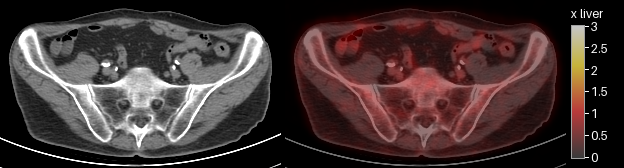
[18F]FDG PET/CT, axial slice; CT on the left, PET fused with CT on the right.
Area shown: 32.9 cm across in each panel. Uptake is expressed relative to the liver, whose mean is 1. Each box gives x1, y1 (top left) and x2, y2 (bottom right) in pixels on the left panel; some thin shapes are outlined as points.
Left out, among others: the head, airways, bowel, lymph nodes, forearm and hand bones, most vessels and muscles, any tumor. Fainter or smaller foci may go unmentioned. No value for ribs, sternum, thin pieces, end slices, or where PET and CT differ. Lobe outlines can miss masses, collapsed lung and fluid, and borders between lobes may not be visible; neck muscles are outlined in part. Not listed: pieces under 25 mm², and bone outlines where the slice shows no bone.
Pelvis.
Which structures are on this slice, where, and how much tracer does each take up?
[{"structure": "left iliac artery", "location": "x1=175 y1=58 x2=179 y2=64"}, {"structure": "right iliac artery", "location": "x1=102 y1=60 x2=110 y2=66"}, {"structure": "left iliac vein", "location": "x1=170 y1=70 x2=180 y2=77"}, {"structure": "right iliac vein", "location": "x1=103 y1=68 x2=112 y2=75"}, {"structure": "left deep back muscles", "location": "x1=144 y1=134 x2=165 y2=149", "uptake": "mean uptake 0.4 times the liver's"}, {"structure": "right deep back muscles", "location": "x1=112 y1=132 x2=134 y2=149", "uptake": "mean uptake 0.4 times the liver's"}, {"structure": "left gluteus maximus", "location": "outline 221,116 223,116 222,120 215,127 195,139 186,140 194,128"}, {"structure": "right gluteus maximus", "location": "x1=61 y1=115 x2=89 y2=139"}, {"structure": "left gluteus medius", "location": "outline 263,60 266,63 265,72 247,96 208,119 197,120 199,112 211,96 245,78", "uptake": "mean uptake 0.3 times the liver's"}, {"structure": "right gluteus medius", "location": "outline 17,60 66,96 78,109 80,117 63,114 39,95 18,71", "uptake": "mean uptake 0.3 times the liver's"}, {"structure": "left iliopsoas", "location": "x1=180 y1=53 x2=236 y2=82", "uptake": "mean uptake 0.2 times the liver's"}, {"structure": "right iliopsoas", "location": "x1=45 y1=54 x2=97 y2=83", "uptake": "mean uptake 0.3 times the liver's"}, {"structure": "left ilium", "location": "outline 249,32 257,34 262,41 253,64 241,75 215,88 203,101 185,133 175,141 170,140 167,134 189,99 191,86 214,83 230,73 240,60", "uptake": "mean uptake 0.5 times the liver's"}, {"structure": "right ilium", "location": "outline 30,28 35,31 43,61 56,75 72,84 89,85 90,98 111,133 107,141 95,136 68,91 27,62 19,45 19,38", "uptake": "mean uptake 0.5 times the liver's"}, {"structure": "sacrum", "location": "x1=89 y1=68 x2=190 y2=146", "uptake": "mean uptake 0.5 times the liver's"}]